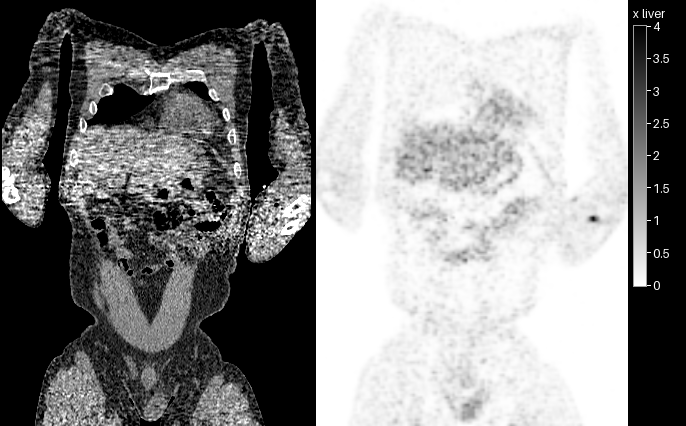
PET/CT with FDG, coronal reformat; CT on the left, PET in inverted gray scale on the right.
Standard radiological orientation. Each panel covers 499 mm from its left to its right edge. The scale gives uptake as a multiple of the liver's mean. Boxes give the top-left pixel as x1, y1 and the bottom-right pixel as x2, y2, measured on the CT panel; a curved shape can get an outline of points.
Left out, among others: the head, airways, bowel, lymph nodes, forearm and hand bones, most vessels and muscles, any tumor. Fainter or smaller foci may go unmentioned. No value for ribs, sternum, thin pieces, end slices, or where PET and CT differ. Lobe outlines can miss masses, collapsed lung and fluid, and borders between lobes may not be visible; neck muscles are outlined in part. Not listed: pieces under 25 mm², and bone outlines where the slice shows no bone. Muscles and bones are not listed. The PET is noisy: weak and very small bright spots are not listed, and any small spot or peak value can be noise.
The plane lies in the front part of the trunk.
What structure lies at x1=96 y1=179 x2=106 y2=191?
Gallbladder.
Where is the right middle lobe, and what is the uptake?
At x1=87 y1=86 x2=151 y2=123; mean uptake 0.1 times the liver's.
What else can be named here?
Liver: x1=77 y1=127 x2=204 y2=198; here 1.1 times the whole liver's mean
Right ventricle: x1=161 y1=95 x2=210 y2=135; mean uptake 0.9 times the liver's
Stomach: x1=142 y1=158 x2=207 y2=202; mean uptake 0.5 times the liver's; within 1 cm of its outline or inside it: peak uptake 2.3 times the liver's mean
Left upper lobe: x1=186 y1=83 x2=209 y2=99
Focal uptake in or next to an arm or hand, at x1=274 y1=217 x2=280 y2=220: peak uptake 3.8 times the liver's mean.